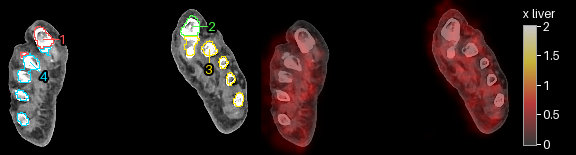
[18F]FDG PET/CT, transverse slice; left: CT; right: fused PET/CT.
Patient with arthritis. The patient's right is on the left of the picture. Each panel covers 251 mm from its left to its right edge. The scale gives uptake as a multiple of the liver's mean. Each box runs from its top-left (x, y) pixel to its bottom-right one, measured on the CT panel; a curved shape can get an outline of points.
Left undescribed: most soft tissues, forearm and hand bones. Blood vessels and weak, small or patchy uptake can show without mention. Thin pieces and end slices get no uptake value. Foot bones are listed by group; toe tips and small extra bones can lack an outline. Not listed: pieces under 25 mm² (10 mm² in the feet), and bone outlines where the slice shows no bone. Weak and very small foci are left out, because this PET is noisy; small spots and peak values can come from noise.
Ankle or foot level.
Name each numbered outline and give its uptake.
1: right toe bones, about 0.3 x liver
2: left toe bones, about 0.4 x liver
3: left metatarsals
4: right metatarsals, about 0.3 x liver